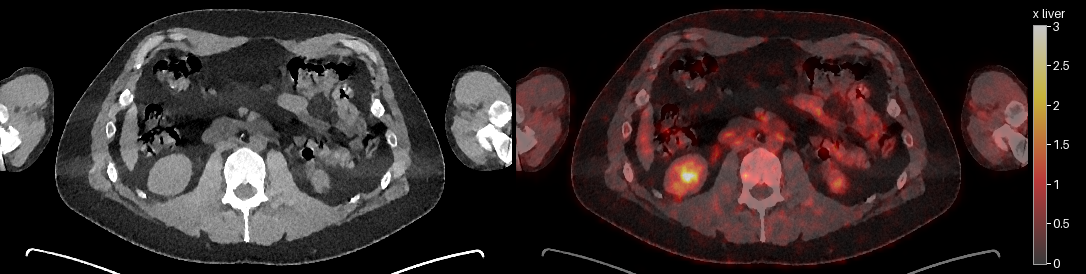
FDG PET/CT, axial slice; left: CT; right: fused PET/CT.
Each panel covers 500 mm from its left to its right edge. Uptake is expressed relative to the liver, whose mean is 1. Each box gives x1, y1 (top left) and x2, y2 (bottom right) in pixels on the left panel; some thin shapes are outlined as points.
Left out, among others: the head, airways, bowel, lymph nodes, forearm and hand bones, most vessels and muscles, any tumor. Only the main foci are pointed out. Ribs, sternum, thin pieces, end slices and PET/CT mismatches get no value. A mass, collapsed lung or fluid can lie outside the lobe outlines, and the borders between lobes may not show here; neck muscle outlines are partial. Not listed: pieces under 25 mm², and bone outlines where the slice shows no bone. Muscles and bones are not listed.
The slice passes through the abdomen.
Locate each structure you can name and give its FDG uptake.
The left kidney is at x1=313 y1=171 x2=327 y2=189. Right kidney, x1=149 y1=154 x2=191 y2=193, about 1.5 x liver. Liver x1=121 y1=105 x2=137 y2=167: mean uptake on this slice 0.7 times the whole liver's mean. Aorta: x1=249 y1=134 x2=266 y2=149. The IVC is at x1=216 y1=138 x2=235 y2=149.
On PET there is increased uptake at x1=165 y1=169 x2=180 y2=182, in or next to the right kidney (peak above the display maximum of 3 x liver).